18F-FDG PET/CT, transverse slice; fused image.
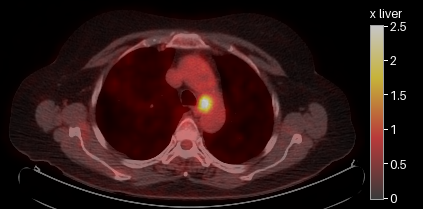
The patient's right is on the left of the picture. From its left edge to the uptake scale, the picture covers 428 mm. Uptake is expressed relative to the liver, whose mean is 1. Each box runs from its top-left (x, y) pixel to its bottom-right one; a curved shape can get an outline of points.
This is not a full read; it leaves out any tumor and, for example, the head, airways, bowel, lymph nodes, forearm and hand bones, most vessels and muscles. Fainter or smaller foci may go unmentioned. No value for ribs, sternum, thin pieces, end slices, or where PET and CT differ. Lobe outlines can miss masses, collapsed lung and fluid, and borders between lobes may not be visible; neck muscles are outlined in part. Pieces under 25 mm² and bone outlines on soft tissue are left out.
Thoracic level.
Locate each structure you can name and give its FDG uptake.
Outlined structures:
- Right lower lobe: (128, 138) to (170, 159)
- Left upper lobe: (204, 57) to (272, 163); mean uptake 0.3 times the liver's
- Right upper lobe: (98, 48) to (185, 154); mean uptake 0.3 times the liver's
- Aorta: (181, 56) to (225, 132); mean uptake 0.8 times the liver's
- Left deep back muscles: (189, 159) to (209, 176)
- Right deep back muscles: (160, 157) to (182, 174); mean uptake 0.4 times the liver's
- Left scapula: outline (295, 134) (300, 135) (300, 142) (292, 143) (287, 149) (285, 156) (278, 163) (267, 169) (257, 171) (250, 179) (241, 178) (241, 176) (248, 175) (279, 160)
- Right scapula: outline (75, 126) (79, 128) (83, 144) (89, 152) (113, 169) (128, 174) (129, 177) (115, 178) (108, 167) (89, 155) (83, 148) (80, 139) (69, 134) (69, 128)
- Sternum: (167, 33) to (208, 48)
- Vertebrae (parts of two levels): (175, 119) to (198, 140) and outline (192, 141) (208, 165) (203, 165) (194, 155) (178, 154) (167, 163) (162, 161) (177, 143) (182, 150) (188, 151) (193, 146)
- Right ribs: (120, 41) to (145, 58) and (92, 81) to (101, 106) and (94, 127) to (106, 148) and outline (173, 136) (175, 138) (174, 145) (160, 160) (140, 167) (129, 166) (124, 163) (125, 160) (143, 161) (157, 156) (167, 147)
- Left ribs: (229, 47) to (259, 74) and (272, 98) to (277, 115) and (264, 136) to (275, 154) and outline (200, 140) (204, 148) (214, 158) (225, 164) (241, 165) (242, 170) (231, 172) (211, 163) (197, 146)
There is a focus of increased uptake in the chest, left of the midline, next to the aorta (peak above 2.5 times the liver's mean, the top of the scale), at (198, 98) to (208, 110).